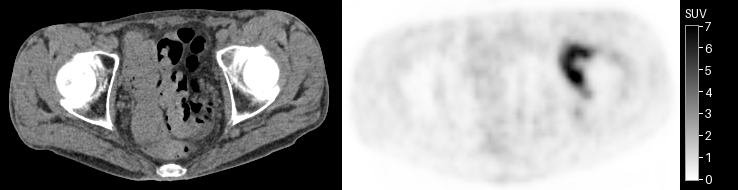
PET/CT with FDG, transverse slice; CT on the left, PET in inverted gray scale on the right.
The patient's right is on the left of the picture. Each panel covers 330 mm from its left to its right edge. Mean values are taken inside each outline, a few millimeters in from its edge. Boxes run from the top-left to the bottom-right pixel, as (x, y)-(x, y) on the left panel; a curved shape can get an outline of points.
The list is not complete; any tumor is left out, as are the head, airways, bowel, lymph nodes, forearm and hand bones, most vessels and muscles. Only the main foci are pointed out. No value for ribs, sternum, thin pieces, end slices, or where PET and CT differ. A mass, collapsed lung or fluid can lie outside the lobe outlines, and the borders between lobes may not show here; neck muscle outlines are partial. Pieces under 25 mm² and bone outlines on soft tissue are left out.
Pelvis.
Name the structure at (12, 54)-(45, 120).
Right gluteus medius, SUVmean about 0.6.
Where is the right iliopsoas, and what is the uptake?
At (52, 26)-(99, 50); SUVmean about 0.8.
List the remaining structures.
Left gluteus medius: (294, 43)-(320, 107); SUVmean about 0.8
Right femur: (55, 61)-(96, 100); SUVmean about 0.3
Left iliopsoas: (232, 15)-(277, 44); SUVmean about 0.9
Right gluteus maximus: outline (23, 120) (82, 129) (136, 155) (145, 162) (146, 168) (133, 170) (77, 148) (30, 142) (21, 131); SUVmean about 0.5
Left gluteus minimus: (280, 38)-(305, 100); SUVmean about 0.8
Right external iliac or femoral vein: (106, 37)-(117, 48)
Right hip bone around the acetabulum: (62, 50)-(118, 129); SUVmean about 0.5
Left femur: (242, 55)-(280, 90); SUVmean about 0.5
Right external iliac or femoral artery: (98, 34)-(105, 40)
Left hip bone around the acetabulum: (216, 45)-(278, 126); SUVmean about 1.1 away from the focus
Right gluteus minimus: outline (41, 68) (49, 91) (63, 109) (62, 113) (53, 110) (36, 90) (36, 77); SUVmean about 0.7
Left external iliac or femoral artery: (229, 23)-(237, 31)
Left external iliac or femoral vein: (217, 29)-(228, 42)
Coccyx or lowest sacrum: (159, 165)-(184, 176)
Left gluteus maximus: outline (309, 105) (316, 105) (316, 116) (306, 124) (220, 164) (212, 167) (201, 164) (209, 152) (278, 115); SUVmean about 0.6
A focus of increased uptake lies in the left hip bone, at (219, 45)-(248, 87); peak over SUV 7, where the scale ends.